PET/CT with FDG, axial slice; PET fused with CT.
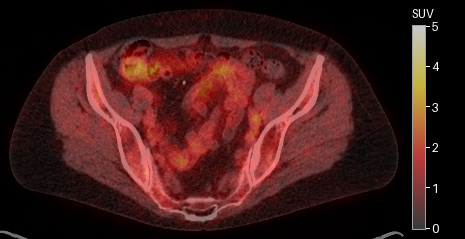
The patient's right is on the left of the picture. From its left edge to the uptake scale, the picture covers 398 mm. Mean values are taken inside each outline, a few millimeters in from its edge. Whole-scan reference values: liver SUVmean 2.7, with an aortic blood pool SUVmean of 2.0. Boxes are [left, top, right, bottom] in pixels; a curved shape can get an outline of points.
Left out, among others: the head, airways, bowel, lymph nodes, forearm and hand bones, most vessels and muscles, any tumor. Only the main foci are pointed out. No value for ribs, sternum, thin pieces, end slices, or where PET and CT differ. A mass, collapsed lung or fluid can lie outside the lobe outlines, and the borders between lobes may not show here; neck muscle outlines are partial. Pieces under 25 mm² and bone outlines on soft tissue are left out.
The slice passes through the pelvis.
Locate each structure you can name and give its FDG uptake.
The left iliac artery is at [249, 107, 257, 113]. The right iliac artery is at [147, 106, 153, 113]. Left iliac vein at [249, 114, 260, 128]. Right iliac vein at [143, 112, 154, 125]. Left gluteus maximus outline 331,143 342,144 343,151 328,167 298,177 262,199 250,200 255,191 292,161: SUVmean about 0.8. Right gluteus maximus, outline 63,140 77,141 111,164 137,184 156,208 144,207 133,197 72,165 61,151, SUVmean about 0.8. Left gluteus medius, outline 335,75 343,78 348,92 346,130 312,143 291,157 284,157 287,143 295,132 331,105, SUVmean about 0.9. Right gluteus medius, [52, 74, 117, 157], SUVmean about 1.1. The left gluteus minimus is at outline 324,67 331,67 334,71 330,99 316,116 292,128 292,123 317,100, SUVmean about 0.9. The right gluteus minimus is at outline 77,64 82,66 86,97 109,128 87,114 78,102 72,83 73,67, SUVmean about 1.1. The left iliopsoas is at [254, 61, 313, 119], SUVmean about 1.1. Right iliopsoas [100, 72, 149, 122]: SUVmean about 1.0. Left ilium, outline 318,55 323,60 316,100 288,124 276,165 254,185 249,171 254,146 264,127 298,99, SUVmean about 1.6. The right ilium is at outline 89,54 103,96 136,129 145,147 146,187 124,168 115,129 87,97 86,57, SUVmean about 1.6. Sacrum, outline 147,152 156,168 160,187 170,200 225,200 237,190 249,152 248,173 253,185 242,202 221,208 211,219 186,219 179,211 160,208 147,191 150,179, SUVmean about 1.2.